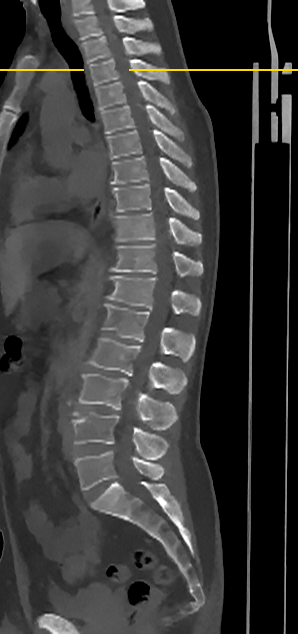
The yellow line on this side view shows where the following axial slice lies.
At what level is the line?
The slice is at T4.
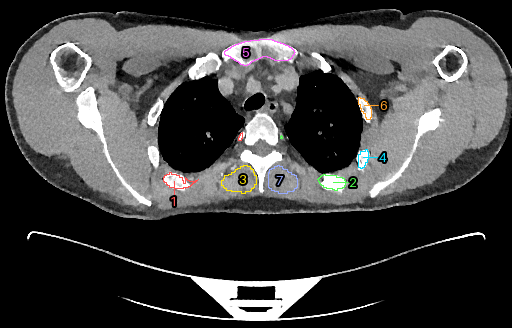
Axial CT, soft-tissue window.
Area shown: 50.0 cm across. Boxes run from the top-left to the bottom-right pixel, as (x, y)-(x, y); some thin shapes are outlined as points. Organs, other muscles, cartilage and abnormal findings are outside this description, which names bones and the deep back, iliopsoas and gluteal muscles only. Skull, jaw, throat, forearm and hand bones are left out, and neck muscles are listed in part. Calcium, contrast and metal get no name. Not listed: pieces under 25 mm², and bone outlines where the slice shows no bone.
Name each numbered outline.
1: right 4th rib
2: left 4th rib
3: right deep back muscles
4: left 3rd rib
5: sternum
6: left 2nd rib
7: left deep back muscles
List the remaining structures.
T4 vertebra: (242, 116)-(278, 144) and outline (242, 153) (252, 154) (259, 159) (270, 154) (280, 154) (280, 159) (273, 162) (264, 174) (263, 192) (259, 192) (258, 174) (249, 162) (241, 159)
Part of T5: (229, 165)-(237, 172)
Left 1st rib: (312, 52)-(330, 71)
Right 1st rib: (189, 52)-(218, 79)
Right 2nd rib: (147, 98)-(162, 124)
Right 3rd rib: (147, 146)-(157, 165)
Left humerus: (434, 45)-(467, 81)
Right humerus: (50, 42)-(89, 90)
Left scapula: outline (431, 111) (440, 113) (436, 129) (418, 140) (412, 158) (401, 175) (378, 195) (371, 196) (376, 186) (389, 182) (404, 167) (416, 141) (419, 122)
Right scapula: outline (89, 90) (102, 122) (103, 138) (112, 164) (123, 181) (148, 200) (149, 205) (138, 201) (121, 182) (107, 159) (103, 143) (81, 124) (78, 99)